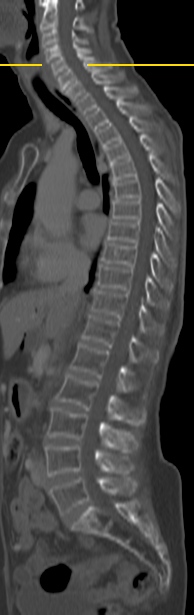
Sagittal CT along the spine; the yellow line, broken over the vertebra, marks the level of the next picture.
The line runs through the body of C5.
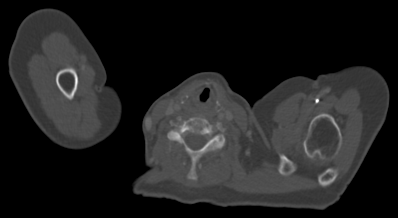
Axial CT, bone window.
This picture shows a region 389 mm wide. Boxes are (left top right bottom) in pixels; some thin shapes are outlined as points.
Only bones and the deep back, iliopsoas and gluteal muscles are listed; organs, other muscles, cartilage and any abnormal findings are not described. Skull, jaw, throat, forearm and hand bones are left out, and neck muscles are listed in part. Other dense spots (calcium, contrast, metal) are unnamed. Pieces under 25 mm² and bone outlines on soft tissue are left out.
Structures:
- C5 vertebra: (179 117 212 133) and (168 131 181 142) and (216 123 224 131)
- Part of C6: outline 176,132 191,151 198,151 216,135 221,134 224,137 224,144 221,147 205,151 196,160 195,179 188,178 193,160
- Left clavicle: (278 155 296 174)
- Left humerus: (303 113 341 162)
- Right humerus: (56 66 77 99)
- Left scapula: (319 166 337 186)
- Left deep back muscles (part): (200 162 224 182)
- Right deep back muscles (part): (170 163 179 171)